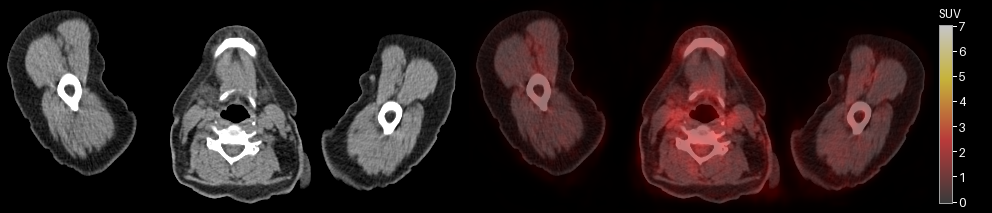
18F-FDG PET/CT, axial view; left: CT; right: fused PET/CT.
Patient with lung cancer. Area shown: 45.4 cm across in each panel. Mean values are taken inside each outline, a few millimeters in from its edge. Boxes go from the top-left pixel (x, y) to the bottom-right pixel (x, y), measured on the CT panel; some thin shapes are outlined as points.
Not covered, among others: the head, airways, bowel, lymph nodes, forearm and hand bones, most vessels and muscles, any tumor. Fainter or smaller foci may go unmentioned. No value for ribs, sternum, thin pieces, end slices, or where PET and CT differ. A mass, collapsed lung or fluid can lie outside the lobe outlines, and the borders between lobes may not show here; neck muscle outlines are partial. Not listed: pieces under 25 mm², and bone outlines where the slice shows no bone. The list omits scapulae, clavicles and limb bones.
Level of the middle cervical spine.
[{"structure": "left deep back muscles (part)", "location": "(241, 165) to (250, 174)"}, {"structure": "cervical vertebra", "location": "outline (214, 128) (217, 131) (225, 129) (232, 137) (237, 137) (243, 131) (246, 134) (254, 132) (247, 142) (260, 142) (256, 153) (246, 153) (229, 162) (219, 151) (208, 147) (208, 138) (215, 142) (220, 139)"}]